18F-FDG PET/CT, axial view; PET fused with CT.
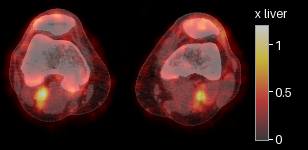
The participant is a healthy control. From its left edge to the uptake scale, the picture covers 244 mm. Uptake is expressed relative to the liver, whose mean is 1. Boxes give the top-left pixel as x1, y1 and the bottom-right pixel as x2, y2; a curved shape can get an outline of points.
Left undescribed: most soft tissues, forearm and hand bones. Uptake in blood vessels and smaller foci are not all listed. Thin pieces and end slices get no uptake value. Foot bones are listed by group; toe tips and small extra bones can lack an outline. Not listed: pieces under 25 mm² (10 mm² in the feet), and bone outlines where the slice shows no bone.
Knee region.
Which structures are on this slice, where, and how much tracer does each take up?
Left femur, x1=160 y1=42 x2=221 y2=83, mean uptake 0.1 times the liver's. The right femur is at x1=21 y1=33 x2=89 y2=92, mean uptake 0.1 times the liver's. Left patella x1=183 y1=18 x2=218 y2=38: mean uptake 0.4 times the liver's. The right patella is at x1=33 y1=14 x2=74 y2=35, mean uptake 0.2 times the liver's.